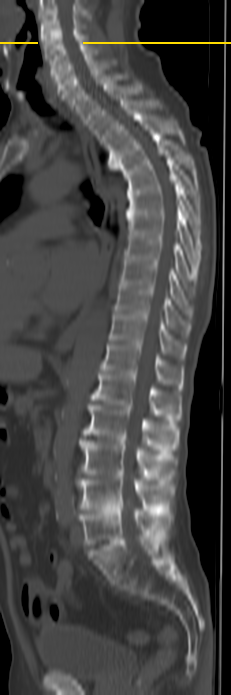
Sagittal CT along the spine; the yellow line, broken over the vertebra, marks the level of the next picture.
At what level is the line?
The line runs through the body of C4.
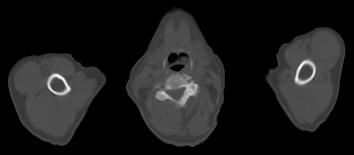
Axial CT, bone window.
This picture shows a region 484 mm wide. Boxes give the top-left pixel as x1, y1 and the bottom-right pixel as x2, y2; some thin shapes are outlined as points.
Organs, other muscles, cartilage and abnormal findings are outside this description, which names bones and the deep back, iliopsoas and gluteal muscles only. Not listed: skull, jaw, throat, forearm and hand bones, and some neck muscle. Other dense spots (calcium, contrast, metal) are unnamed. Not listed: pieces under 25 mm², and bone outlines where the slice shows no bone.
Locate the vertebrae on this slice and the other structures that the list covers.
C4 vertebra: x1=155 y1=74 x2=198 y2=107. Part of C5: x1=157 y1=92 x2=167 y2=95. Left humerus: x1=295 y1=58 x2=315 y2=85. The right humerus is at x1=47 y1=73 x2=70 y2=96.